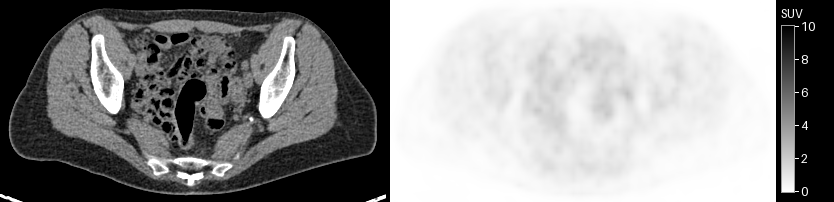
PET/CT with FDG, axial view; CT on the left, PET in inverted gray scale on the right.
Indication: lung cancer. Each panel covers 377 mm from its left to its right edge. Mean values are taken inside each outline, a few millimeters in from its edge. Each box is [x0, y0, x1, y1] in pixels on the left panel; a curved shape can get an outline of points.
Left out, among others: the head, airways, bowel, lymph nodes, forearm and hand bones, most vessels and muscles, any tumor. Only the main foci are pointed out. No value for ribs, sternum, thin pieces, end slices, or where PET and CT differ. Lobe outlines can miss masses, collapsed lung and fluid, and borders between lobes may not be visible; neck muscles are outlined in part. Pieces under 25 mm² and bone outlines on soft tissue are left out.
Pelvis.
Left iliac artery: [241, 60, 248, 68]. Right iliac artery: [137, 52, 143, 59]. Left iliac vein at [243, 71, 251, 87]. Right iliac vein at [135, 60, 145, 74]. Left gluteus maximus outline 329,100 333,100 334,119 324,131 283,145 248,167 237,168 244,154 258,143 281,129 302,122: SUVmean 0.5. The right gluteus maximus is at outline 51,95 81,117 110,129 130,143 150,168 150,173 138,170 110,148 60,130 47,110 47,100, SUVmean 0.5. Left gluteus medius, outline 311,35 317,37 327,51 333,96 311,113 274,127 311,79 312,58 306,41, SUVmean 0.7. The right gluteus medius is at [49, 40, 88, 110] and [92, 112, 100, 119], SUVmean 0.7. Left gluteus minimus [285, 38, 308, 104]: SUVmean 0.7. The right gluteus minimus is at [71, 34, 97, 102], SUVmean 0.6. Left iliopsoas [251, 23, 291, 77]: SUVmean 0.6. Right iliopsoas, [92, 22, 133, 74], SUVmean 0.7. Left ilium, [260, 37, 294, 117], SUVmean 1.1. The right ilium is at [91, 35, 122, 113], SUVmean 1.1. Sacrum [168, 157, 210, 184] and [148, 159, 168, 174] and [211, 163, 231, 176]: SUVmean 1.1.